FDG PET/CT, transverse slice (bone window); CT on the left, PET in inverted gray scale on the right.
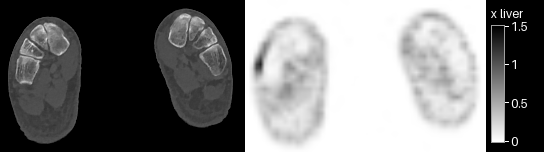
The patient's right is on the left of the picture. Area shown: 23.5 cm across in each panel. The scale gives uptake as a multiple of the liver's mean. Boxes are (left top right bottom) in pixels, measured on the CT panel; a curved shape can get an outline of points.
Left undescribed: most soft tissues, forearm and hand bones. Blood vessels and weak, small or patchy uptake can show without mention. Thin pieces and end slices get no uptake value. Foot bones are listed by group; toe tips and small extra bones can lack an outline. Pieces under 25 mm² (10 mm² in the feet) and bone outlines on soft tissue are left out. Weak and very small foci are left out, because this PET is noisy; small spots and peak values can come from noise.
The slice passes through the ankles or feet.
Left tarsal bones (169 13 226 74): mean uptake 0.1 times the liver's. The right tarsal bones are at (15 23 68 85), mean uptake 0.1 times the liver's.